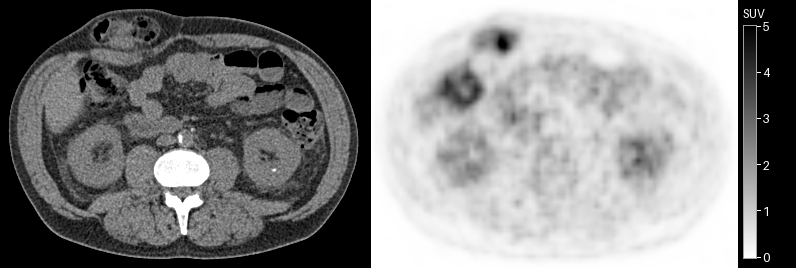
FDG PET/CT, axial view; CT on the left, PET in inverted gray scale on the right.
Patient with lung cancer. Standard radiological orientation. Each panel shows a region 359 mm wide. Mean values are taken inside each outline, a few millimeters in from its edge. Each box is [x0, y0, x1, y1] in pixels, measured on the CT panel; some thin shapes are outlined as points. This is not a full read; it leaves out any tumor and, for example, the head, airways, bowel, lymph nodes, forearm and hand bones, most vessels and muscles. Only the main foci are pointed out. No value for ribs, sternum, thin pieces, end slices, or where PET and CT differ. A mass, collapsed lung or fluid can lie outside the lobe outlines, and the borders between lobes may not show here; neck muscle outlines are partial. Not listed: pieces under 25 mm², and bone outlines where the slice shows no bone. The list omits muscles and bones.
Abdomen.
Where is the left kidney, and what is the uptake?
At [243, 128, 301, 186]; SUVmean 2.0.
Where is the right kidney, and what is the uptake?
At [68, 124, 122, 186]; SUVmean 1.9.
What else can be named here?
Liver: [43, 65, 82, 132]; SUVmean 1.7
Inferior vena cava: [157, 135, 175, 144]
Aorta: [179, 130, 193, 144]
There is increased uptake outside the named organs at [126, 35, 136, 49] (peak above SUV 5, the top of the scale).